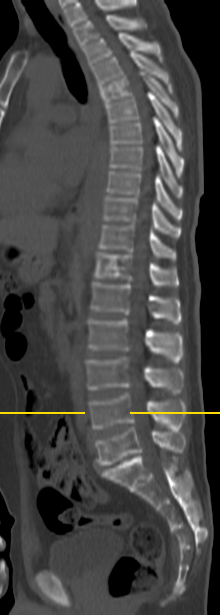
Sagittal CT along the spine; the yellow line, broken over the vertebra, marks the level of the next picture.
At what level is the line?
The line crosses the L4 vertebral body.
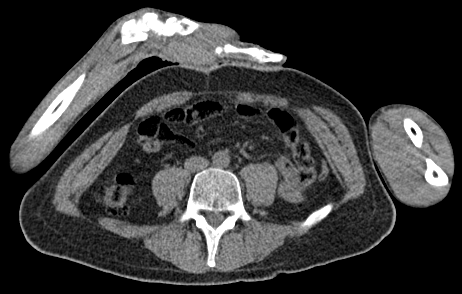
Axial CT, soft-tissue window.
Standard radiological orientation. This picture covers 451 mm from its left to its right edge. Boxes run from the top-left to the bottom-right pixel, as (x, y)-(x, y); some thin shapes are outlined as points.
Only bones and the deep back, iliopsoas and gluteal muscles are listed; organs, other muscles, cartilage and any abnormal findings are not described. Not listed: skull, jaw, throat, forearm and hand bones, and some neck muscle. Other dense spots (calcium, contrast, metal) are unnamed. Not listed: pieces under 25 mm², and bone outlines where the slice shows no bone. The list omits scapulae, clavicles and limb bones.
The L4 vertebra is at (182, 168)-(249, 266). The left pelvic bone is at (301, 203)-(332, 227). Left paraspinal muscles at (221, 226)-(280, 269). Right paraspinal muscles at (147, 226)-(204, 269). Left psoas muscle: (242, 163)-(275, 205). Right psoas muscle: (154, 168)-(187, 209).